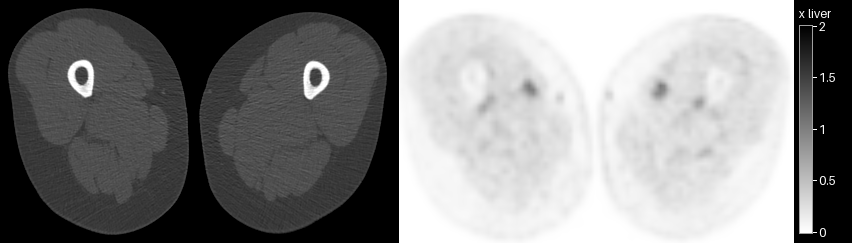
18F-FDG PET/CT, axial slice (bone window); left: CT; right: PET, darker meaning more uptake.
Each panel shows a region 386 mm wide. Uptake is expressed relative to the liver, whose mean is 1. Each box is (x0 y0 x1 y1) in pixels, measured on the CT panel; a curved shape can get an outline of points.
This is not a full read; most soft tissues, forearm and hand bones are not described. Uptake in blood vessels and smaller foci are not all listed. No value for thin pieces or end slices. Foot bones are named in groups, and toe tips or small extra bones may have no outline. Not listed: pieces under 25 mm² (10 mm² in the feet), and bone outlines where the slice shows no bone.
Thighs.
The left femur is at (302 59 330 100), mean uptake 0.2 times the liver's. Right femur (66 58 94 98): mean uptake 0.2 times the liver's.